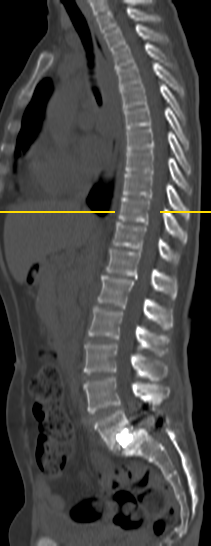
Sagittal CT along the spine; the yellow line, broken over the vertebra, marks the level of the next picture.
The slice is at T10.
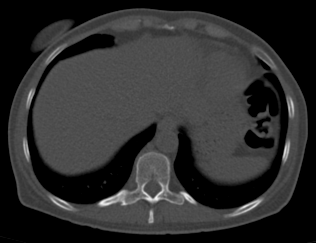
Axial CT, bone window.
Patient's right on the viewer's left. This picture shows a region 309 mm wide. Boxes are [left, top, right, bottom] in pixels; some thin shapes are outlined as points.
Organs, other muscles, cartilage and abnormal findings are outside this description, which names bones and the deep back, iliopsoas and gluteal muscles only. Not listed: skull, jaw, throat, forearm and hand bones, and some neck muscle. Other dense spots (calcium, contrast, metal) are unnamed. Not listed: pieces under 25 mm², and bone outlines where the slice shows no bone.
Part of T9: [148, 210, 152, 222]. The T10 vertebra is at [122, 152, 183, 205]. Left 6th rib at [256, 50, 275, 68]. The left 7th rib is at [287, 95, 294, 117]. The left 8th rib is at [282, 140, 289, 162]. Left 9th rib at [225, 198, 263, 216]. The left 10th rib is at [179, 191, 197, 203]. The right 6th rib is at [45, 44, 66, 63]. Right 7th rib: [27, 89, 33, 108]. Right 8th rib at [24, 136, 29, 160]. Right 9th rib at [48, 193, 75, 209]. Right 10th rib: [97, 189, 130, 206]. Left deep back muscles at [156, 204, 209, 222]. The right deep back muscles are at [104, 203, 147, 222].